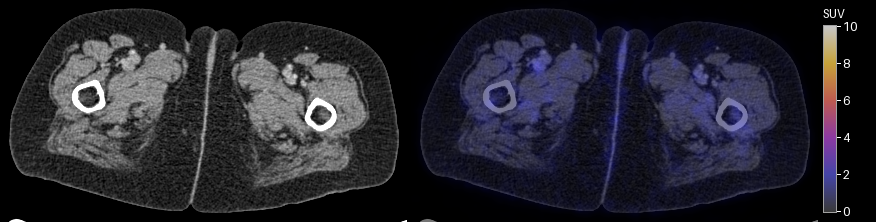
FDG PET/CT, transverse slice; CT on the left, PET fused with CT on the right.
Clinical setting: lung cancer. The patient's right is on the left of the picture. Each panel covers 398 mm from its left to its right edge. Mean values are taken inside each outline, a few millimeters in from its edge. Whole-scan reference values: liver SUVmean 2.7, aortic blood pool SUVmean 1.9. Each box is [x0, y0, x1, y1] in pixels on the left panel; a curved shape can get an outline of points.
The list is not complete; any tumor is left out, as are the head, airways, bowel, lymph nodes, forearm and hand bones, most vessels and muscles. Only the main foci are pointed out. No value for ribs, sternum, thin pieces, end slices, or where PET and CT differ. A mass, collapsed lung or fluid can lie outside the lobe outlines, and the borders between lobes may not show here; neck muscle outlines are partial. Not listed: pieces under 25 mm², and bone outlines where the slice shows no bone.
Level of the upper thighs, below the pelvic bones.
Outlined structures:
Left gluteus maximus: [264, 143, 345, 182]; SUVmean 0.6
Right gluteus maximus: [56, 123, 124, 166]; SUVmean 0.6
Left femur: [304, 98, 336, 131]; SUVmean 1.0
Right femur: [72, 80, 105, 112]; SUVmean 0.8